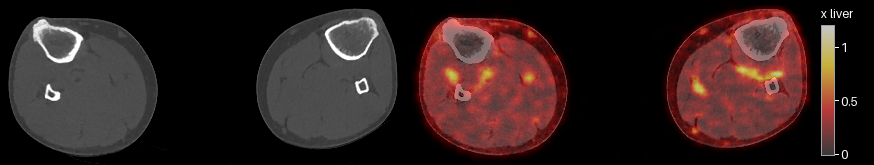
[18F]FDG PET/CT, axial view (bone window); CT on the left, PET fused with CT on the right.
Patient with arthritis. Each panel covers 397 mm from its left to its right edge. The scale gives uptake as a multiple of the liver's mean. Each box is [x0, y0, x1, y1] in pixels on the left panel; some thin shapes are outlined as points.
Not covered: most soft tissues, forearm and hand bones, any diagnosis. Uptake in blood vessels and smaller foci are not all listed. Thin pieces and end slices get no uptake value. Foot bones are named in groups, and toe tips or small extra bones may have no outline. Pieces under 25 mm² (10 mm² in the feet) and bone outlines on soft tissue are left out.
The slice passes through the lower legs.
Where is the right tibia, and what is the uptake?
At [31, 18, 82, 63]; mean uptake 0.1 times the liver's.
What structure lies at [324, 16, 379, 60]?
Left tibia, mean uptake 0.1 times the liver's.
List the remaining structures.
Left fibula: [355, 76, 369, 93]
Right fibula: [45, 84, 59, 101]